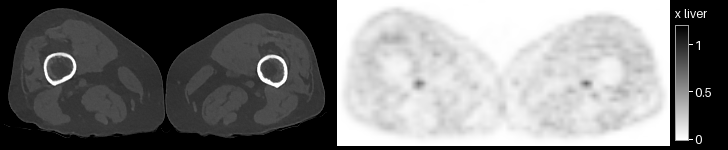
[18F]FDG PET/CT, transverse slice (bone window); CT on the left, PET in inverted gray scale on the right.
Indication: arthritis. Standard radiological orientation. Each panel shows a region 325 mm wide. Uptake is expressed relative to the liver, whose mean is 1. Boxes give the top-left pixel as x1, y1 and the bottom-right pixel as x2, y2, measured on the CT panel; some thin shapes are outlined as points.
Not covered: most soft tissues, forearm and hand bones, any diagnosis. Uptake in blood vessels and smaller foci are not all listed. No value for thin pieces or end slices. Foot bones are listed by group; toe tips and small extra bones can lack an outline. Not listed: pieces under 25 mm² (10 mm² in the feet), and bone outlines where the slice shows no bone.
Thigh level.
| Structure | Location | Uptake |
|---|---|---|
| left femur | x1=256 y1=53 x2=288 y2=87 | mean uptake 0.1 times the liver's |
| right femur | x1=43 y1=51 x2=76 y2=86 | mean uptake 0.1 times the liver's |